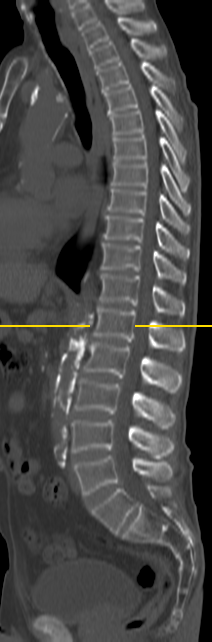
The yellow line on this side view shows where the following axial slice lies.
The slice is at L1.
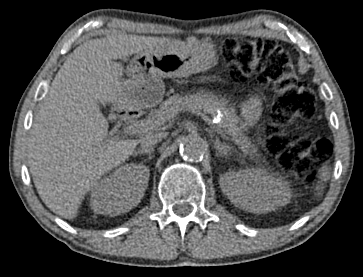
Axial CT, soft-tissue window.
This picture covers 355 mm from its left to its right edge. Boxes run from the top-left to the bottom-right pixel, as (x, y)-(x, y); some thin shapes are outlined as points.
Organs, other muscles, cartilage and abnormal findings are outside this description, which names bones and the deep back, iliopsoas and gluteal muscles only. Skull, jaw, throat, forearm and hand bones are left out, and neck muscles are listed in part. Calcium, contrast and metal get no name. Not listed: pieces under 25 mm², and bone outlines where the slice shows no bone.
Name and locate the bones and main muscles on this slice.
Anatomy:
- L1 vertebra: (151, 163)-(217, 236)
- Left 8th rib: (321, 82)-(331, 98)
- Left 9th rib: (331, 111)-(337, 127)
- Left 10th rib: (335, 160)-(340, 176)
- Left 11th rib: (291, 216)-(308, 229)
- Left 12th rib: (237, 225)-(256, 235)
- Right 8th rib: (35, 82)-(46, 98)
- Right 9th rib: (24, 111)-(31, 127)
- Right 10th rib: (21, 165)-(28, 183)
- Right 11th rib: (55, 217)-(74, 232)
- Right 12th rib: (104, 228)-(125, 236)
- Left deep back muscles: (187, 222)-(268, 255)
- Right deep back muscles: (98, 225)-(177, 256)
- Right psoas: (152, 199)-(156, 206)